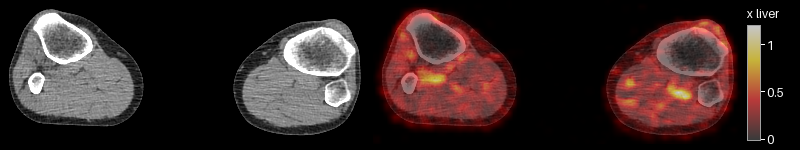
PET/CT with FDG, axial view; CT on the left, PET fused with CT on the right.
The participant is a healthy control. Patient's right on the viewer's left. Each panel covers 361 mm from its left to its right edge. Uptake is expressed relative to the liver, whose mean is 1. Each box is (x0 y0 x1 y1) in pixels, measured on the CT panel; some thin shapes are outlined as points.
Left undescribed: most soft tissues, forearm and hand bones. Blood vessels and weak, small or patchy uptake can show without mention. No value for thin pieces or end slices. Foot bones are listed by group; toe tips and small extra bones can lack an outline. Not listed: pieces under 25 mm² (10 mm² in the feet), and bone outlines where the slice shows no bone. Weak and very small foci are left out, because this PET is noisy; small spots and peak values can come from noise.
The slice passes through the lower legs.
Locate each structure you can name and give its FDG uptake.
Left fibula (325 81 350 106): mean uptake 0.1 times the liver's. Right fibula (28 73 44 93): mean uptake 0.2 times the liver's. Left tibia, (283 27 354 76), mean uptake 0.1 times the liver's. Right tibia, (34 13 92 64), mean uptake 0.1 times the liver's.